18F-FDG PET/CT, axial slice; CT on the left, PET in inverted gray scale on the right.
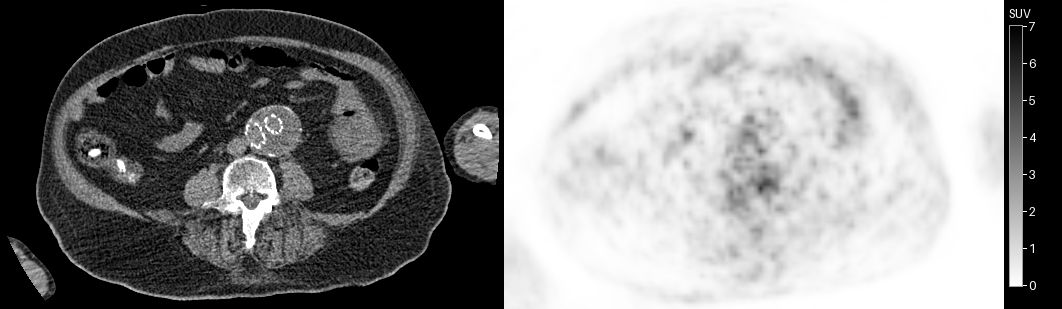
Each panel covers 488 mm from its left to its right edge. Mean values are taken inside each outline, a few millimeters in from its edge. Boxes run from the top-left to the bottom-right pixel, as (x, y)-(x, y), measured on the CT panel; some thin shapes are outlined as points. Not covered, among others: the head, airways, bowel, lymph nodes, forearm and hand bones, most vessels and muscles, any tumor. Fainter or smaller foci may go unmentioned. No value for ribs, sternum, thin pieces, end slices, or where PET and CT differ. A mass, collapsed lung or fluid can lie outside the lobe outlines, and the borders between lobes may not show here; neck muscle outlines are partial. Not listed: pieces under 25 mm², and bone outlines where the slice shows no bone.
Abdominal level.
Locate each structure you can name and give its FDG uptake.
Aorta, (245, 107)-(301, 155), SUVmean about 1.2. Inferior vena cava (226, 138)-(247, 154): SUVmean about 2.4. Left deep back muscles (259, 215)-(322, 266): SUVmean about 1.0. Right deep back muscles, (185, 216)-(242, 268), SUVmean about 1.0. Left psoas (282, 162)-(311, 200): SUVmean about 1.2. The right psoas is at (186, 165)-(219, 204), SUVmean about 1.0. Vertebra, (203, 158)-(278, 248), SUVmean about 2.3 away from the focus.
A focus of increased uptake lies in the spine, at (254, 178)-(269, 192); peak SUV 5.7 in this picture.